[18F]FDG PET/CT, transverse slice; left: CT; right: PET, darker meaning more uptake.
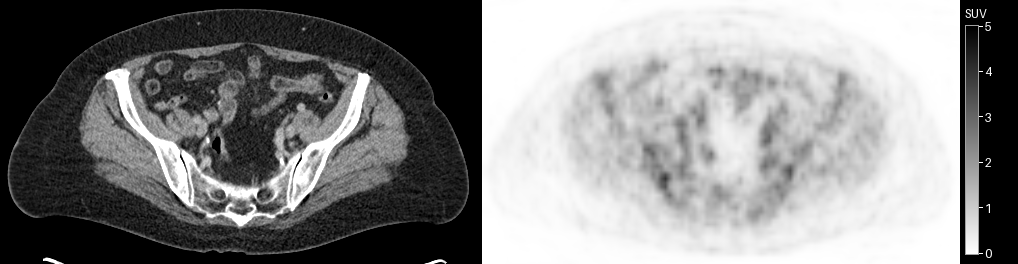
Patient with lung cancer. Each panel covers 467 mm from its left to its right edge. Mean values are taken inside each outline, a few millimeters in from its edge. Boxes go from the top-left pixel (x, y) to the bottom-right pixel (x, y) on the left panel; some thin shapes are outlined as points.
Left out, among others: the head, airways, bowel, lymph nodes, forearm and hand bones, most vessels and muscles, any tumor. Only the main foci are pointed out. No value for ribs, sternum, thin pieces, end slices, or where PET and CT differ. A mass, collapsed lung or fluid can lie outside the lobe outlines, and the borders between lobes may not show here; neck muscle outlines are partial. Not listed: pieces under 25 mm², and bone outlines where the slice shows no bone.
Pelvic level.
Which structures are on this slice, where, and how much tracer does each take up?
Left iliac artery: (298, 103) to (304, 111). Right iliac artery: (193, 115) to (201, 123). Left iliac vein: (285, 124) to (295, 137). The right iliac vein is at (196, 123) to (206, 136). The left deep back muscles are at (256, 220) to (266, 223). The right deep back muscles are at (213, 217) to (230, 223). The left gluteus maximus is at outline (378, 169) (387, 173) (387, 179) (380, 185) (339, 197) (309, 216) (288, 222) (288, 218) (324, 187), SUVmean 0.9. Right gluteus maximus outline (96, 163) (113, 164) (134, 177) (156, 184) (180, 200) (198, 222) (179, 219) (146, 197) (99, 176) (94, 171): SUVmean 0.8. The left gluteus medius is at (321, 95) to (404, 182), SUVmean 1.2. Right gluteus medius (81, 98) to (163, 179): SUVmean 1.0. Left gluteus minimus, outline (368, 84) (377, 90) (369, 122) (357, 136) (339, 148) (339, 143) (358, 122), SUVmean 1.3. Right gluteus minimus, outline (108, 86) (115, 92) (116, 102) (127, 122) (141, 139) (114, 119) (105, 100) (105, 89), SUVmean 1.0. Left iliopsoas outline (353, 80) (357, 89) (340, 125) (317, 142) (302, 139) (291, 123) (294, 115) (299, 110) (310, 110) (321, 120) (338, 100) (345, 84): SUVmean 1.2. Right iliopsoas, (131, 92) to (193, 140), SUVmean 1.2. The left hip bone is at outline (359, 73) (366, 73) (369, 80) (361, 98) (357, 122) (330, 149) (312, 188) (291, 208) (294, 172) (302, 153) (311, 143) (324, 140) (341, 125) (355, 99), SUVmean 2.0. Right hip bone, outline (116, 69) (129, 72) (127, 85) (141, 122) (156, 137) (170, 141) (180, 150) (180, 159) (186, 170) (187, 200) (182, 200) (171, 189) (153, 144) (125, 117) (116, 86) (105, 77), SUVmean 2.3. Sacrum, (182, 153) to (298, 225), SUVmean 1.6.